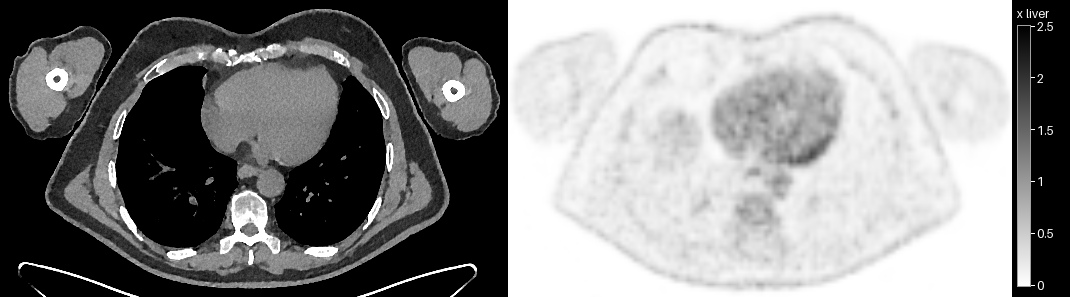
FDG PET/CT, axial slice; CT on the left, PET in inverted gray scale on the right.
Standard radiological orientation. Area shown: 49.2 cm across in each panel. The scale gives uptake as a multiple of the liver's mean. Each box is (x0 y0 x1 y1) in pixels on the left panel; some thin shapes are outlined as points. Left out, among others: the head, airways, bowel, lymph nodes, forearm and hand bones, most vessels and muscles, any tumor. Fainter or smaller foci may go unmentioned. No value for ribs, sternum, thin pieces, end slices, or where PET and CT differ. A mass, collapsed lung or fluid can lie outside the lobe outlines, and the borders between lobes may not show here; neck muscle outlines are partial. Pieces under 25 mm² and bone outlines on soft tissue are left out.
Chest.
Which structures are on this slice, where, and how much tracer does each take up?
On this slice:
- Left lower lobe: (276 122 385 244); mean uptake 0.2 times the liver's
- Right lower lobe: (115 107 236 246); mean uptake 0.3 times the liver's
- Right middle lobe: (127 66 204 118); mean uptake 0.1 times the liver's
- Left upper lobe: (333 76 381 132); mean uptake 0.1 times the liver's
- Myocardium: outline 313,68 323,68 336,79 340,88 339,115 328,141 319,152 305,161 286,162 281,157 306,150 323,133 332,109 333,90 329,80 322,75 304,79 282,110 266,123 262,135 258,132 258,122 287,83; mean uptake 0.9 times the liver's
- Left atrium: (255 136 282 158)
- Right atrium: (200 96 257 152); mean uptake 0.8 times the liver's
- Left ventricle: (263 76 332 156); mean uptake 0.8 times the liver's
- Right ventricle: (220 63 308 124); mean uptake 0.8 times the liver's
- Aorta: (257 170 284 197); mean uptake 0.8 times the liver's
- Left deep back muscles: (255 245 303 269); mean uptake 0.3 times the liver's
- Right deep back muscles: (196 245 246 267); mean uptake 0.3 times the liver's
- Left humerus: (443 79 465 100); mean uptake 0.2 times the liver's
- Right humerus: (45 67 68 89); mean uptake 0.2 times the liver's
- Sternum: (234 52 260 63)
- Vertebrae (parts of two levels): (231 192 267 229) and (221 232 278 252) and (248 253 253 264); mean uptake 0.8 times the liver's
- Right ribs: (144 61 163 81) and (113 111 125 139) and (109 162 115 189) and (121 208 143 241) and (169 248 197 258)
- Left ribs: (338 54 349 67) and (373 90 388 119) and (386 143 392 170) and (363 199 380 230) and (303 247 336 256)